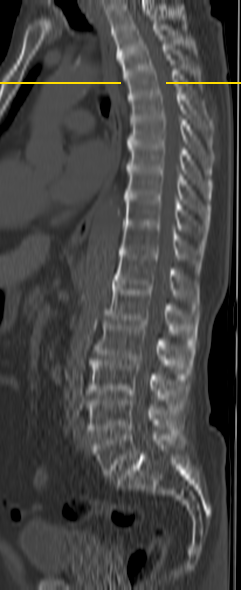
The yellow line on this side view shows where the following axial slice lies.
Level: T5.
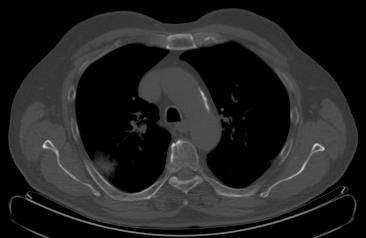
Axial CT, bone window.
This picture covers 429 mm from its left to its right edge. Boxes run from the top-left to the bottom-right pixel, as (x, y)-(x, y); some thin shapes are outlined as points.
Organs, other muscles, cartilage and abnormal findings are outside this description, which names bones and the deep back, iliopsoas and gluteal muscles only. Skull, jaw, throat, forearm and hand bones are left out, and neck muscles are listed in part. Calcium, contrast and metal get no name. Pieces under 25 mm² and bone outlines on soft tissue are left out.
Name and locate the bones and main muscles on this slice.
On this slice:
T5 vertebra: (170, 140)-(198, 171) and (168, 176)-(202, 193)
Left 3rd rib: (277, 70)-(292, 89)
Left 4th rib: (291, 109)-(297, 122)
Left 5th rib: (280, 141)-(291, 162)
Left 6th rib: outline (202, 173) (227, 188) (250, 189) (255, 187) (257, 190) (249, 196) (221, 195)
Right 3rd rib: (79, 60)-(93, 71)
Right 4th rib: (68, 86)-(74, 100)
Right 5th rib: (71, 121)-(78, 140)
Right 6th rib: outline (88, 164) (109, 185) (124, 194) (139, 193) (160, 180) (167, 172) (169, 174) (152, 196) (140, 200) (121, 200) (113, 198) (99, 186) (85, 165)
Sternum: (165, 33)-(195, 49)
Left scapula: outline (315, 143) (320, 144) (324, 148) (323, 150) (314, 152) (298, 174) (276, 184) (267, 195) (261, 195) (273, 184) (296, 173) (301, 168)
Right scapula: outline (46, 140) (49, 140) (57, 149) (61, 165) (77, 179) (89, 184) (98, 194) (95, 194) (87, 185) (73, 178) (61, 168) (56, 154) (51, 149) (42, 146)
Left deep back muscles: (190, 186)-(217, 205)
Right deep back muscles: (155, 188)-(181, 208)